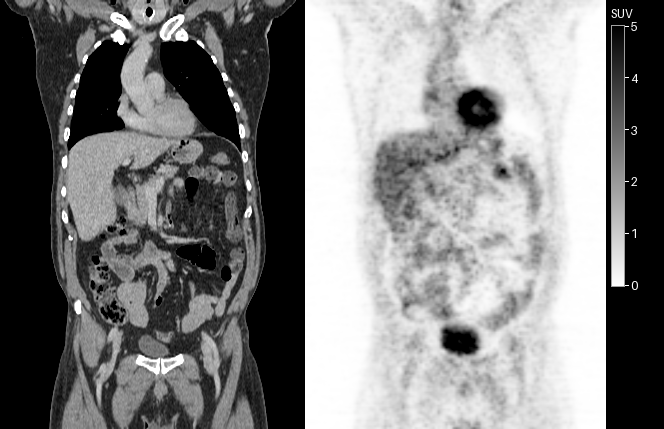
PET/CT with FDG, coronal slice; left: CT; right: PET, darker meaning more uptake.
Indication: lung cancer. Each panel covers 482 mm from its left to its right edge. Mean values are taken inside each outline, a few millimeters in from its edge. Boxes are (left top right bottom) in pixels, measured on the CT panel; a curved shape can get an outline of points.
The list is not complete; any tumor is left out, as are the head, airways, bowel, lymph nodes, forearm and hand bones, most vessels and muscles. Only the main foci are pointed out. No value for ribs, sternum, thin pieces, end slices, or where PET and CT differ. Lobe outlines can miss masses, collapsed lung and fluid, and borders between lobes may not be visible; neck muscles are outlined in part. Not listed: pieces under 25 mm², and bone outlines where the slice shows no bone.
The plane lies in the middle of the trunk.
On this slice:
- Urinary bladder: (139 335 168 357); peak over SUV 5, where the scale ends
- Gallbladder: (114 187 121 201)
- Liver: (65 133 175 241); SUVmean about 2.6
- Left lower lobe: (229 139 240 147)
- Right lower lobe: outline 95,126 111,127 114,130 90,132 87,136 74,141 68,147 68,142 73,141 82,131
- Right middle lobe: (68 94 122 141); SUVmean about 0.3, well below the liver
- Left upper lobe: (161 41 238 140); SUVmean about 0.4, well below the liver
- Right upper lobe: (76 41 128 96); SUVmean about 0.4, well below the liver
- Pancreas: outline 161,165 175,165 177,171 172,174 172,177 161,175 154,184 144,185 142,192 149,202 146,222 144,224 133,224 128,212 137,205 136,187 147,182 153,174 154,176; SUVmean about 1.3, below the liver
- Stomach: (170 139 202 162); SUVmean about 2.0, below the liver
- Left thyroid lobe: (149 0 165 23); SUVmean about 1.5, below the liver
- Right thyroid lobe: (132 0 148 23); SUVmean about 1.2, below the liver
- Myocardium: outline 162,97 180,97 188,103 196,120 195,128 189,136 171,138 170,136 161,136 156,132 149,116 157,116 160,120 160,125 171,133 185,133 190,128 190,116 181,104 173,102 163,110 158,110 156,105; SUVmean about 4.8, above the liver
- Right atrium: (115 94 142 130); SUVmean about 1.6, below the liver
- Left ventricle: (150 103 189 132); SUVmean about 4.9, above the liver
- Right ventricle: (143 116 156 134); SUVmean about 1.4, below the liver
- Aorta: (120 45 153 113); SUVmean about 1.8, below the liver
- Left external iliac or femoral artery: outline 203,333 210,335 216,347 219,362 216,368 213,364 213,352 211,347 204,340 202,336
- Right external iliac or femoral artery: (108 326 116 340)
- Left external iliac or femoral vein: (200 341 212 368); SUVmean about 1.3, below the liver
- Right external iliac or femoral vein: (107 332 121 370); SUVmean about 1.2, below the liver
- Portal and splenic vein: (143 176 163 199) and (121 157 130 166); SUVmean about 1.3, below the liver
- Main pulmonary artery: (145 71 163 100); SUVmean about 1.5, below the liver
- Left iliopsoas: (223 320 232 355)
- Right iliopsoas: (80 315 106 366); SUVmean about 0.9
- Left pubic bone: (161 354 182 374); SUVmean about 1.6
- Right pubic bone: (136 356 158 374); SUVmean about 1.6
- Right ilium: (74 300 80 312)
- Left clavicle: (160 15 183 40); SUVmean about 0.8
- Right clavicle: (111 13 128 27); SUVmean about 0.9
- Right ribs: (111 30 124 44) and (94 41 99 48) and (82 54 86 63) and (74 75 79 81) and (70 90 75 96) and (68 105 71 113) and (63 127 69 140) and (62 155 66 166) and (61 185 64 194) and (62 210 67 220) and (68 236 71 239)
- Left ribs: (176 30 188 40) and (197 41 203 48) and (211 56 215 63) and (222 73 226 80) and (227 88 232 96) and (234 103 238 111) and (239 124 243 138) and (242 150 246 160) and (246 180 250 188) and (245 206 251 216)
Further areas of uptake in the abdomen or pelvis: (195 169 199 173); peak over SUV 5, where the scale ends.